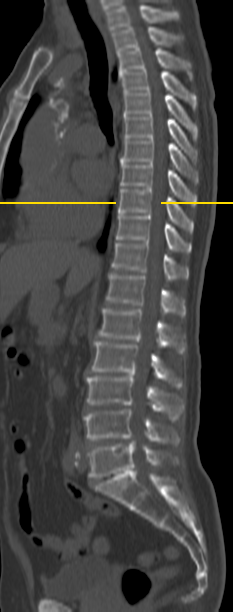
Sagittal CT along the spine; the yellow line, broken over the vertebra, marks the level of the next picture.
The line crosses the T9 vertebral body.
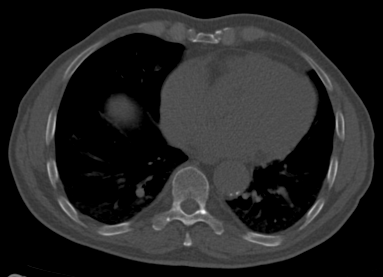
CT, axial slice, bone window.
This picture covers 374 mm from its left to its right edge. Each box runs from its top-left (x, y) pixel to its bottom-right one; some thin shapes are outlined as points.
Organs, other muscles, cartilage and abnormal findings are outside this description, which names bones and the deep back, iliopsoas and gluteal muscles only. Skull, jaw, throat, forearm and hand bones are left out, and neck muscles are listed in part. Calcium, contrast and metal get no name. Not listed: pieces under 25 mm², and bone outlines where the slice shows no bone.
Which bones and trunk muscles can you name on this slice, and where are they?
Part of T8: (184, 233) to (191, 245). T9 vertebra at (152, 167) to (223, 234). The left 5th rib is at (304, 55) to (332, 89). Left 6th rib at (336, 112) to (343, 140). Left 7th rib: (327, 159) to (337, 189). Left 8th rib at (299, 199) to (323, 229). Left 9th rib: (242, 232) to (280, 245). The right 5th rib is at (64, 44) to (97, 78). The right 6th rib is at (45, 112) to (55, 145). Right 7th rib: (47, 161) to (57, 188). Right 8th rib at (59, 198) to (86, 226). The right 9th rib is at (99, 223) to (131, 234). Sternum: (188, 31) to (218, 43). Left deep back muscles at (193, 226) to (243, 254). Right deep back muscles at (130, 224) to (181, 248).